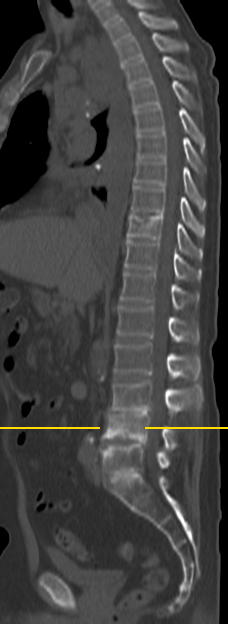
The yellow line on this side view shows where the following axial slice lies.
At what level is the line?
Level: L4.
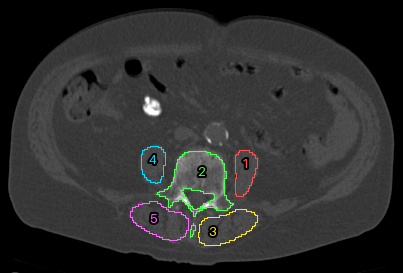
Transverse CT slice, bone window.
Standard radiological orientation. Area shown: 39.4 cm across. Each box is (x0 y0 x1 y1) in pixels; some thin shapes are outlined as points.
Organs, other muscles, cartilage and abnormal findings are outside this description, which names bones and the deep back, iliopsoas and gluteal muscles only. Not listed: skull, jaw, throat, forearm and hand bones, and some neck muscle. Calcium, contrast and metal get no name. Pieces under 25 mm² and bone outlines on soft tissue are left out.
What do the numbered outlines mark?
1: left psoas
2: L4 vertebra
3: left deep back muscles
4: right psoas
5: right deep back muscles